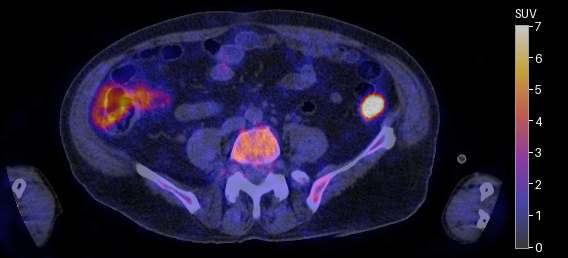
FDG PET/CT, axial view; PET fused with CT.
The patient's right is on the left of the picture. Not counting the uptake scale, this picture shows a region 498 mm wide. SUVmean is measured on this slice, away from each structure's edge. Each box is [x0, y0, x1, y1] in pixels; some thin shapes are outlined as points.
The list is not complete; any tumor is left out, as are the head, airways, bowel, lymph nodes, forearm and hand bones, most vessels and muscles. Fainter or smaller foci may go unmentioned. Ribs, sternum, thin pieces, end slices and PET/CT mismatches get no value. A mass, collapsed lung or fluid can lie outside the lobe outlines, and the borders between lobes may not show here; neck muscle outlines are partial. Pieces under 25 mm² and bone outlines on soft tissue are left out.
Level of the iliac crests.
[{"structure": "aorta", "location": "[246, 107, 262, 121]"}, {"structure": "inferior vena cava", "location": "[224, 117, 245, 129]"}, {"structure": "left deep back muscles", "location": "[264, 197, 305, 230]", "uptake": "SUVmean 0.9"}, {"structure": "right deep back muscles", "location": "[203, 191, 250, 232]", "uptake": "SUVmean 0.9"}, {"structure": "left gluteus medius", "location": "outline 377,151 382,156 371,172 333,199 324,199 324,191 334,177 347,173", "uptake": "SUVmean 0.7"}, {"structure": "right gluteus medius", "location": "[143, 180, 180, 206]"}, {"structure": "left psoas", "location": "[286, 123, 325, 159]", "uptake": "SUVmean 1.0"}, {"structure": "right psoas", "location": "[188, 128, 222, 169]", "uptake": "SUVmean 1.0"}, {"structure": "left ilium", "location": "outline 385,125 393,128 396,139 393,146 388,149 380,147 347,172 334,176 323,188 319,204 312,212 306,200 315,180 356,159", "uptake": "SUVmean 2.0"}, {"structure": "right ilium", "location": "outline 135,162 180,190 194,194 199,209 192,213 173,192 138,173", "uptake": "SUVmean 1.9"}, {"structure": "vertebra", "location": "[231, 130, 279, 164] and [298, 171, 308, 181] and outline 235,174 258,188 268,179 277,183 273,189 260,193 257,216 254,216 254,199 247,190 238,190 231,201 226,196 228,180", "uptake": "SUVmean 4.0"}]
There is also increased uptake at [95, 88, 149, 125] and [361, 94, 384, 119] (highest among them: peak above SUV 7, the top of the scale), outside the named organs.